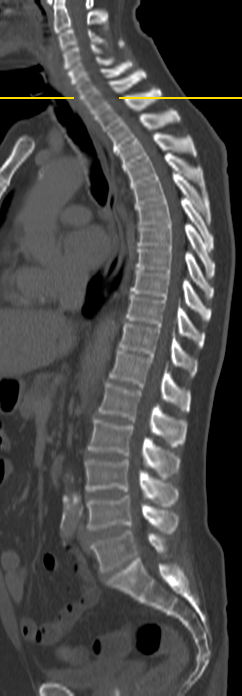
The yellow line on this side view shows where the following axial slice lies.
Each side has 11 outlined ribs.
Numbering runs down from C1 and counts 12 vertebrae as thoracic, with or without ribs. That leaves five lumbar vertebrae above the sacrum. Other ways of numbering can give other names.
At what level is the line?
Level: C7.
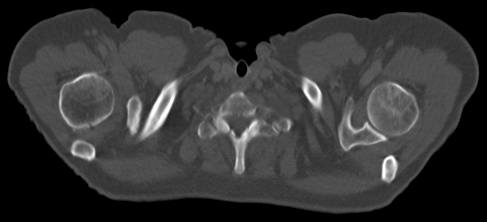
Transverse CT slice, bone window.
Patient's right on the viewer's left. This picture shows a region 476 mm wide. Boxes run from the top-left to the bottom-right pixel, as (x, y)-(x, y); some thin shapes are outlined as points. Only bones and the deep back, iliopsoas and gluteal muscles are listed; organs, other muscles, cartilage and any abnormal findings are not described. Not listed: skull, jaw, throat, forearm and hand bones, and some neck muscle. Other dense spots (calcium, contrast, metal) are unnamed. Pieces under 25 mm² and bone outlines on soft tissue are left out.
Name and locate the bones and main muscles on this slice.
| Structure | Location |
|---|---|
| part of C6 | (229, 92)-(244, 98) |
| C7 | outline (241, 98) (248, 99) (255, 106) (254, 114) (224, 115) (221, 125) (226, 132) (215, 125) (211, 115) (202, 117) (195, 109) (208, 107) (217, 112) (227, 99) (238, 101) and (264, 109)-(272, 112) |
| part of T1 | outline (255, 119) (274, 124) (278, 134) (271, 137) (253, 135) (244, 146) (243, 172) (235, 174) (235, 146) (222, 121) (235, 138) (240, 138) and (198, 121)-(218, 138) |
| left rib 1 | (277, 119)-(291, 130) |
| left clavicle | (302, 77)-(323, 114) |
| right clavicle | outline (174, 80) (178, 81) (176, 91) (162, 124) (150, 136) (135, 140) (163, 88) |
| left humerus | (366, 81)-(419, 136) |
| right humerus | (59, 71)-(113, 130) |
| left scapula | (338, 99)-(387, 150) and (381, 154)-(399, 181) |
| right scapula | (126, 96)-(140, 138) and (70, 136)-(95, 160) |
| left paraspinal muscles | (248, 137)-(276, 172) |
| right paraspinal muscles | (203, 137)-(231, 167) |